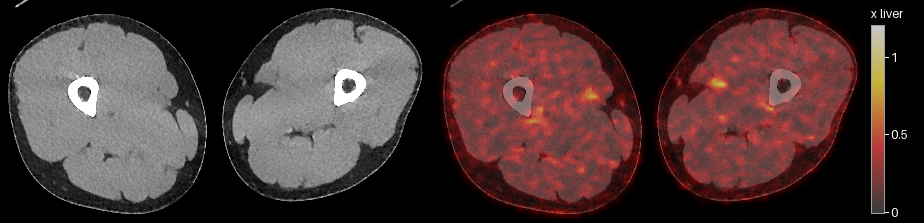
FDG PET/CT, axial view; CT on the left, PET fused with CT on the right.
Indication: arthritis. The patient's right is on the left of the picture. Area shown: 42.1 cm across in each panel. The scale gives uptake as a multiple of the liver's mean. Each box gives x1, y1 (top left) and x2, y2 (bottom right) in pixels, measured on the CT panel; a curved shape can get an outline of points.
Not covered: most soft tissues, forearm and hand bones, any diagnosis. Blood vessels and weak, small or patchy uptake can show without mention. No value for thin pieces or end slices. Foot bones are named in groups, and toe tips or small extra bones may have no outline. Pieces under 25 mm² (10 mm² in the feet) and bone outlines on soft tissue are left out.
The slice passes through the thighs.
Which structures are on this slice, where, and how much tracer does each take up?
On this slice:
Left femur: x1=334 y1=67 x2=367 y2=105; mean uptake 0.1 times the liver's
Right femur: x1=68 y1=75 x2=99 y2=115; mean uptake 0.1 times the liver's